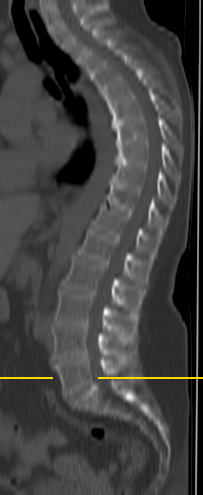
The yellow line on this side view shows where the following axial slice lies.
The slice is at L5.
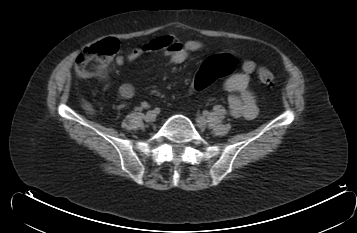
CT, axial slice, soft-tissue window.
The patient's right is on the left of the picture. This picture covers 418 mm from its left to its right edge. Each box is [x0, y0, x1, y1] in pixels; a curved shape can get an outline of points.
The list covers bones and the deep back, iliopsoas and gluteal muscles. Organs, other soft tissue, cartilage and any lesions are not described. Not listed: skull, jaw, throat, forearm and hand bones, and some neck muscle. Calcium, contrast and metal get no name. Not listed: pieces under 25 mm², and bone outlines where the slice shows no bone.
Labeled structures:
L5 vertebra: [153, 115, 201, 142] and [159, 146, 171, 162] and [183, 150, 192, 161]
Left ilium: outline 287,111 293,115 289,123 274,128 243,147 234,157 230,170 217,183 213,183 211,169 226,147 254,137
Right ilium: outline 60,105 65,105 103,133 129,141 143,167 141,183 122,168 120,155 110,142 91,128 62,116 59,113
Sacrum: [192, 147, 218, 158] and [137, 142, 154, 153]
Left deep back muscles: [181, 166, 208, 189]
Right deep back muscles: [145, 162, 171, 188]
Right gluteus maximus: [102, 165, 121, 175]
Left gluteus medius: [234, 127, 285, 167]
Right gluteus medius: outline 64,120 91,131 108,143 116,151 118,162 105,158 74,139 64,129
Left psoas: [204, 108, 228, 134]
Left iliacus: [227, 131, 254, 143]
Right psoas: [123, 110, 143, 129]
Right iliacus: [92, 123, 122, 136]